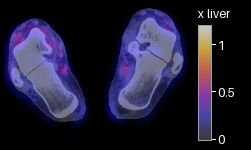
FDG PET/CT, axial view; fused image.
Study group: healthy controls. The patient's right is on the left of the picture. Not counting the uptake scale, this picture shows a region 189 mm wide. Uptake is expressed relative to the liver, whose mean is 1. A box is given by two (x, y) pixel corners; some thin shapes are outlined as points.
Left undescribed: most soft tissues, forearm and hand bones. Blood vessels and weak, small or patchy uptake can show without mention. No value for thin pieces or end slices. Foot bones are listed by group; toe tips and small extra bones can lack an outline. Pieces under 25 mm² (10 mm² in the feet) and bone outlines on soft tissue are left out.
Ankle or foot level.
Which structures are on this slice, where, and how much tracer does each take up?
| Structure | Location | Uptake |
|---|---|---|
| left fibula | (171, 52)-(181, 71) | - |
| right fibula | (12, 66)-(22, 85) | - |
| left tarsal bones | (119, 18)-(174, 109) | mean uptake 0.1 times the liver's |
| right tarsal bones | (14, 28)-(77, 117) | mean uptake 0.1 times the liver's |